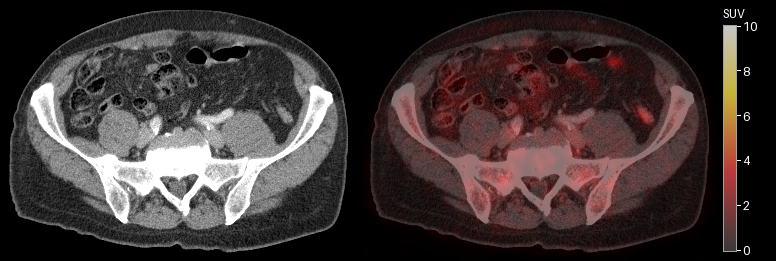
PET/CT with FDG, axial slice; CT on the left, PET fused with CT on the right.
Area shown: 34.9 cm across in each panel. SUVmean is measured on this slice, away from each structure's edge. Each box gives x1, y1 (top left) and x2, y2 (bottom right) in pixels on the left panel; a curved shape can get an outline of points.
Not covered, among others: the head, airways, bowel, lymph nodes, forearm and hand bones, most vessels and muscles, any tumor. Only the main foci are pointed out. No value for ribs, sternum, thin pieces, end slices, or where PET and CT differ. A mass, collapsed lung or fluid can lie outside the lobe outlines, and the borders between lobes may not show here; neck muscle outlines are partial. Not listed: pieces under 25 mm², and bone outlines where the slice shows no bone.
Pelvis.
| Structure | Location | Uptake |
|---|---|---|
| left iliac artery | x1=202 y1=108 x2=233 y2=122 | - |
| right iliac artery | x1=150 y1=117 x2=161 y2=130 | - |
| left iliac vein | x1=204 y1=129 x2=224 y2=147 | SUVmean about 1.8 |
| right iliac vein | x1=136 y1=128 x2=152 y2=145 | - |
| left deep back muscles | x1=190 y1=196 x2=221 y2=227 | SUVmean about 0.8 |
| right deep back muscles | x1=133 y1=197 x2=176 y2=227 | SUVmean about 0.8 |
| left gluteus maximus | x1=253 y1=199 x2=283 y2=212 | - |
| right gluteus maximus | x1=82 y1=197 x2=106 y2=210 | - |
| left gluteus medius | outline 328,117 332,117 335,132 329,150 312,172 283,192 269,198 257,198 254,189 262,174 309,143 | SUVmean about 0.7 |
| right gluteus medius | outline 31,125 38,126 60,148 92,169 101,182 101,195 93,195 54,173 37,152 30,135 | SUVmean about 0.6 |
| left iliopsoas | x1=222 y1=105 x2=306 y2=155 | SUVmean about 0.9 |
| right iliopsoas | x1=71 y1=109 x2=136 y2=155 | SUVmean about 0.8 |
| left ilium | outline 311,85 320,86 332,96 320,124 298,147 259,169 250,188 249,205 235,221 225,224 228,194 244,176 247,160 275,156 301,130 310,104 | SUVmean about 1.5 |
| right ilium | outline 47,82 53,85 53,112 62,135 88,156 113,156 109,159 110,172 126,191 129,202 126,222 114,215 97,169 53,138 40,124 31,97 | SUVmean about 1.5 |
| sacrum | x1=110 y1=145 x2=246 y2=212 | SUVmean about 1.5 |